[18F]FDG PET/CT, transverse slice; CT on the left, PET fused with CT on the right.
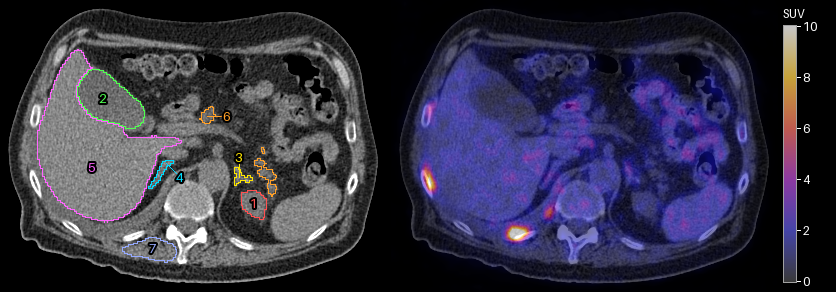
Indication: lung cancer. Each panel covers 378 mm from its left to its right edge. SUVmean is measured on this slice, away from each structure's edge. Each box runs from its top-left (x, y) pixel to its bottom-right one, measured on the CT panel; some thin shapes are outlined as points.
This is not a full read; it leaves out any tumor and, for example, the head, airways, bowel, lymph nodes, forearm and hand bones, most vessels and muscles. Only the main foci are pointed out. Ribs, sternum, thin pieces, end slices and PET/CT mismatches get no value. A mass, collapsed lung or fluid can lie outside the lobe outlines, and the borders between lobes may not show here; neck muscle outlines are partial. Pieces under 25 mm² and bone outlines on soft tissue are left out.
Abdomen.
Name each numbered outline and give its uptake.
1: left kidney
2: gallbladder, SUVmean 0.9
3: left adrenal gland
4: right adrenal gland
5: liver, SUVmean 1.9
6: pancreas
7: right deep back muscles, SUVmean 0.9
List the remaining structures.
Spleen: (271, 183) to (341, 240); SUVmean 2.3
Stomach: (181, 94) to (198, 109)
Aorta: (197, 163) to (227, 189); SUVmean 1.6
Inferior vena cava: (162, 146) to (187, 159)
Portal and splenic vein: (159, 123) to (233, 137); SUVmean 2.0
Left deep back muscles: (191, 241) to (258, 266); SUVmean 0.8
Vertebrae (parts of two levels): (166, 225) to (174, 239) and (197, 228) to (207, 244) and outline (175, 231) (185, 239) (195, 234) (202, 239) (202, 242) (195, 242) (185, 251) (185, 262) (181, 264) (177, 261) (179, 246) (174, 239) (169, 239) (169, 235)
Right ribs: (31, 104) to (41, 125) and (30, 170) to (39, 196) and (62, 220) to (79, 234) and (124, 231) to (144, 240)
Left ribs: (345, 121) to (355, 140) and (348, 172) to (357, 193) and (308, 224) to (326, 240) and (230, 238) to (252, 248)
There is a focus of increased uptake in the abdomen, right of the midline, next to the right deep back muscles (peak above SUV 10, the top of the scale), at (114, 225) to (139, 241). A focus of increased uptake lies at the edge of a right rib, at (32, 165) to (45, 191); peak above SUV 10, the top of the scale. A focus of increased uptake lies in a right rib, at (37, 106) to (40, 114); peak SUV 4.7 in this picture.
Further areas of uptake in the abdomen or pelvis: (154, 206) to (162, 217); peak SUV 6.2 in this picture.